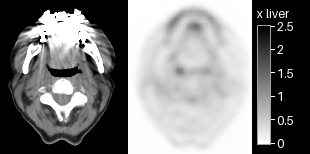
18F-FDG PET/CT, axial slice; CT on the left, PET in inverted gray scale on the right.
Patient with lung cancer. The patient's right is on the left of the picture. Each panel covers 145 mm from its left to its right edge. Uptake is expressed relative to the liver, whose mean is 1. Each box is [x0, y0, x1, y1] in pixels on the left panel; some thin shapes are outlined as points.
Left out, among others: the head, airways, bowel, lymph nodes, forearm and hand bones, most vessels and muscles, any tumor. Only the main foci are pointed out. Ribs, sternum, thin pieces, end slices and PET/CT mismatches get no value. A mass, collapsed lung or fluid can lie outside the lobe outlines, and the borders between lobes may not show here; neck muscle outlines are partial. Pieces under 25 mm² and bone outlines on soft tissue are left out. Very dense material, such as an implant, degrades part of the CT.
Level of the upper cervical spine.
[{"structure": "cervical vertebrae (parts of two levels)", "location": "[55, 79, 70, 92] and [67, 88, 71, 93] and [41, 94, 50, 102] and [75, 94, 81, 96] and outline 74,96 83,96 85,100 75,105 66,118 65,113 61,111 61,120 59,120 55,109 45,103 46,99 50,97 62,107 68,104"}]